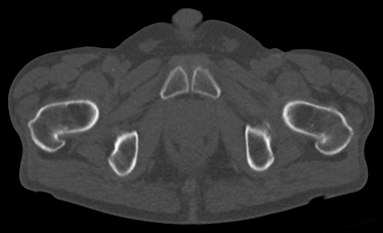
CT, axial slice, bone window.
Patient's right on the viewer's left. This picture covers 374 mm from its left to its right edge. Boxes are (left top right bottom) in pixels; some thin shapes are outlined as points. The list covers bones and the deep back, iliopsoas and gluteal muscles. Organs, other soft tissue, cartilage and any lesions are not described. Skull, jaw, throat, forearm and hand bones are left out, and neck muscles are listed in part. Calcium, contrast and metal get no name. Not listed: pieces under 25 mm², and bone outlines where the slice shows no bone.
The slice passes through the pelvis.
On this slice:
Left ischium: (244 125 274 171)
Left pubic bone: (192 62 220 99)
Right ischium: (107 131 138 176)
Right pubic bone: (159 65 188 99)
Left femur: (281 99 353 154)
Right femur: (28 98 99 151)
Left gluteus maximus: (207 159 355 210)
Right gluteus maximus: (29 157 175 211)
Left iliopsoas: (278 71 306 93)
Right iliopsoas: (76 71 106 93)